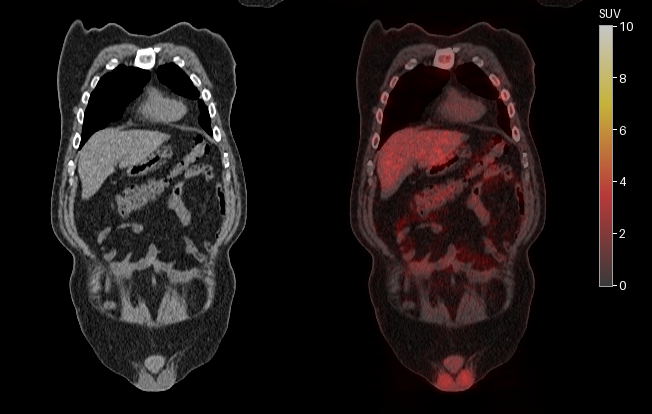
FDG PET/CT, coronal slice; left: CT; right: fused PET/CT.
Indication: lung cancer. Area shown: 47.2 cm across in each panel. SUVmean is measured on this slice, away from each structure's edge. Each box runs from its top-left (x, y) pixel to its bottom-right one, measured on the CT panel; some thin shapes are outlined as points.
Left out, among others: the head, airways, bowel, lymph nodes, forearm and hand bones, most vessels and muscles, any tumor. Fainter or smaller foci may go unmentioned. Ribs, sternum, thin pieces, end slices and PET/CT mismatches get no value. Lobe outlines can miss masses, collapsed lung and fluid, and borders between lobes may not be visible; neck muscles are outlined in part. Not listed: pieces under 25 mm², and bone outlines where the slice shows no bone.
The plane lies in the front part of the trunk.
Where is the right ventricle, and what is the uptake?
At (139, 88) to (179, 123); mean SUV 1.1.
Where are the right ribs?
At (90, 77) to (98, 87) and (82, 92) to (88, 102) and (77, 109) to (83, 123) and (73, 133) to (79, 147).
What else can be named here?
Upper lobe of the right lung: (91, 66) to (148, 95); mean SUV 0.4
Heart muscle: (174, 101) to (185, 115)
Left ribs: (175, 58) to (183, 66) and (191, 75) to (200, 83) and (203, 90) to (209, 98) and (208, 103) to (214, 117) and (213, 127) to (220, 139)
Upper lobe of the left lung: outline (168, 64) (178, 66) (196, 88) (199, 94) (198, 98) (203, 101) (206, 107) (211, 134) (199, 123) (201, 111) (198, 99) (179, 95) (158, 78) (158, 67) (167, 66); mean SUV 0.4
Middle lobe of the right lung: outline (141, 86) (137, 95) (123, 107) (118, 119) (113, 119) (102, 128) (94, 130) (80, 145) (84, 114) (87, 110) (90, 96) (126, 94) (137, 90); mean SUV 0.3
Stomach with its contents: (126, 146) to (171, 175); mean SUV 1.2
Liver: (77, 129) to (169, 198); mean SUV 2.3
Sternum: (135, 49) to (154, 68)